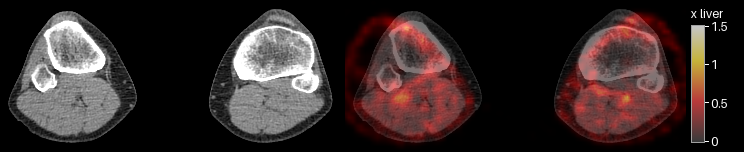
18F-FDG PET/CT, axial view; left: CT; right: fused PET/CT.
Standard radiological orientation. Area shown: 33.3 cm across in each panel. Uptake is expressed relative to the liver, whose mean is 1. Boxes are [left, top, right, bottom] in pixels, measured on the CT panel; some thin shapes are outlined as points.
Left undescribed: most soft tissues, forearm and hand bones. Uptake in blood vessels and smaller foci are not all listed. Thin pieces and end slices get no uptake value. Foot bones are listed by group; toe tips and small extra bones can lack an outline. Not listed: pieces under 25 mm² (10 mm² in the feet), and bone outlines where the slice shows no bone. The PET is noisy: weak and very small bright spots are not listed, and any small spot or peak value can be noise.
Level of the knees.
[{"structure": "left fibula", "location": "[291, 71, 318, 92]", "uptake": "about 0.1 x liver"}, {"structure": "right fibula", "location": "[31, 65, 56, 91]", "uptake": "about 0.2 x liver"}, {"structure": "left tibia", "location": "[233, 26, 313, 81]", "uptake": "about 0.2 x liver"}, {"structure": "right tibia", "location": "[44, 20, 105, 74]", "uptake": "about 0.2 x liver"}]